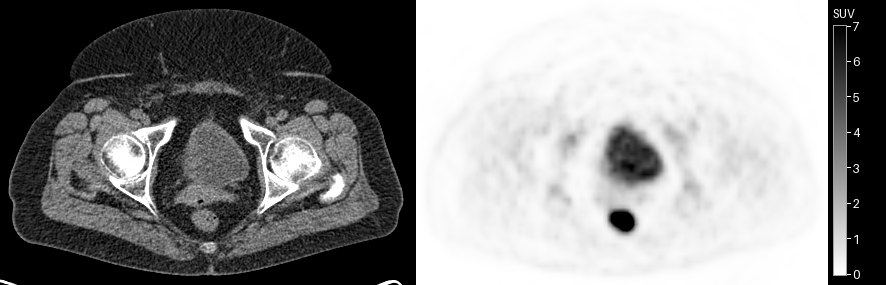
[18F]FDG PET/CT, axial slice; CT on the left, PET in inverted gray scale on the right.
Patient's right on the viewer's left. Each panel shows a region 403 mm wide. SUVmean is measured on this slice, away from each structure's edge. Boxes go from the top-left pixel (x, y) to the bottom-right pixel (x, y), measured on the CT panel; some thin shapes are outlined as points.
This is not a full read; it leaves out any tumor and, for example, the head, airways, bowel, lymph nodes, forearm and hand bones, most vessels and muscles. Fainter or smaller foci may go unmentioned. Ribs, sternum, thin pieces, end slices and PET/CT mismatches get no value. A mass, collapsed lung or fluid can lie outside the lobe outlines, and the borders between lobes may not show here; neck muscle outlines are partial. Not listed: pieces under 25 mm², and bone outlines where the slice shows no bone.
The slice passes through the pelvis.
Urinary bladder, (184, 120) to (248, 184), peak over SUV 7, where the scale ends. The left femoral artery is at (277, 109) to (288, 119). The right external iliac or femoral artery is at (131, 109) to (140, 117). Left femoral vein: (266, 117) to (277, 127). Right external iliac or femoral vein at (140, 114) to (150, 124). Left gluteus maximus, outline (360, 188) (370, 192) (371, 207) (353, 221) (298, 234) (251, 253) (235, 253) (232, 248) (244, 231) (258, 223) (343, 202), SUVmean about 0.4. Right gluteus maximus, outline (52, 191) (159, 226) (173, 235) (185, 254) (182, 258) (171, 258) (117, 234) (54, 218) (46, 208) (47, 197), SUVmean about 0.4. The right gluteus medius is at (52, 143) to (82, 194), SUVmean about 0.6. The right gluteus minimus is at (77, 160) to (102, 188). The left iliopsoas is at (283, 115) to (316, 136), SUVmean about 0.7. Right iliopsoas, (100, 109) to (134, 130), SUVmean about 0.7. Left hip bone around the acetabulum outline (240, 118) (273, 132) (276, 139) (268, 146) (266, 164) (297, 185) (296, 190) (260, 213) (257, 209) (266, 193) (261, 155) (257, 146) (244, 137): SUVmean about 1.4. Right hip bone around the acetabulum, outline (174, 118) (176, 125) (171, 136) (159, 146) (151, 165) (148, 196) (153, 205) (149, 208) (112, 184) (110, 177) (112, 174) (128, 174) (137, 164) (141, 149) (132, 139) (132, 132) (163, 125), SUVmean about 1.2. Coccyx or lowest sacrum: (203, 242) to (214, 251). Left femur (271, 136) to (321, 183) and (324, 175) to (343, 197): SUVmean about 0.5. Right femur (101, 133) to (145, 178): SUVmean about 0.5.
There is also increased uptake at (193, 210) to (218, 232) (peak over SUV 7, where the scale ends).